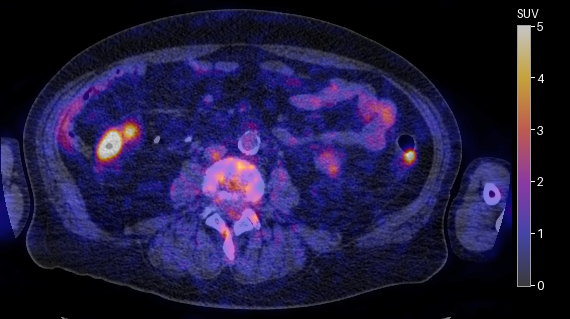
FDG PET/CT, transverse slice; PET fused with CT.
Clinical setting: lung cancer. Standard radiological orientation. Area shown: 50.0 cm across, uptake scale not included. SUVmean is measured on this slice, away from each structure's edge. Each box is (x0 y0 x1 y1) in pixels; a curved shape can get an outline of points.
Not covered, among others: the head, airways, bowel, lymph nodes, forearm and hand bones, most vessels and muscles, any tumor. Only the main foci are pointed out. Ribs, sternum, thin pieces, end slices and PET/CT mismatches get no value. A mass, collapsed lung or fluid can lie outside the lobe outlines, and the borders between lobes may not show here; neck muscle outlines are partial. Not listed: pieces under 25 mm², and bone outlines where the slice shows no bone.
Abdominal level.
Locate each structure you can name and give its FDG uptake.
Anatomy and uptake:
Left kidney: (315 154 339 173)
Aorta: (238 131 259 153); SUVmean 1.5
Inferior vena cava: (204 144 225 159); SUVmean 2.0
Left deep back muscles: (238 230 303 281); SUVmean 0.9
Right deep back muscles: (151 225 220 276); SUVmean 0.8
Left psoas: (269 168 297 210); SUVmean 1.1
Right psoas: (172 162 200 203); SUVmean 1.1
Vertebrae (parts of two levels): (204 159 263 199) and (220 191 231 198) and (200 207 214 218) and (243 208 260 229) and (206 214 223 230) and (235 216 251 233) and (223 234 233 258); SUVmean 1.1
There is increased uptake outside the named organs at (99 131 120 158), (126 127 135 135) and (406 151 414 161) (highest among them: peak above SUV 5, the top of the scale).